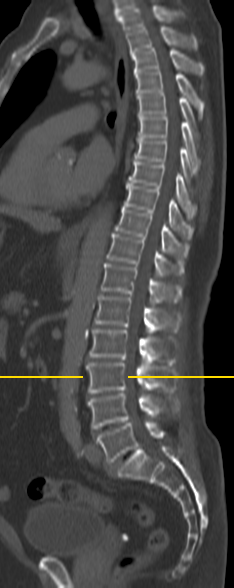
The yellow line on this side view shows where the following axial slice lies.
Level: L3.
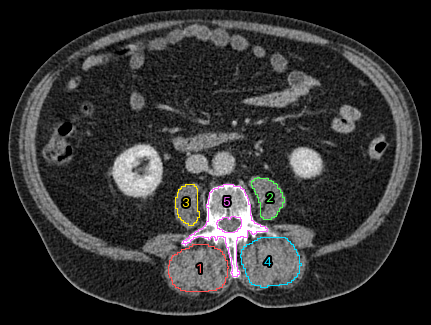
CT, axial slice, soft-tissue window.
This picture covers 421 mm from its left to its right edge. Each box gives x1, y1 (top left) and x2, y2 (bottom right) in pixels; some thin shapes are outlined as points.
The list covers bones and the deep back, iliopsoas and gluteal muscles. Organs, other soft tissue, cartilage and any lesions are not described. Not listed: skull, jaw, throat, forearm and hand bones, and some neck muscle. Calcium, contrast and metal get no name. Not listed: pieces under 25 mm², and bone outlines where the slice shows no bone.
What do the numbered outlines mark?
1: right deep back muscles
2: left psoas
3: right psoas
4: left deep back muscles
5: L3 vertebra